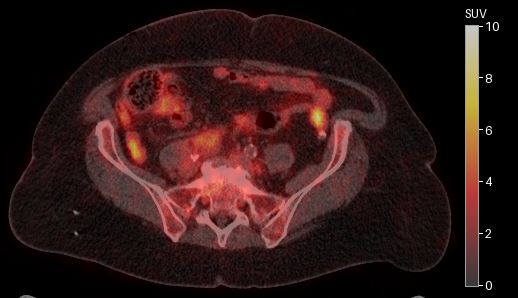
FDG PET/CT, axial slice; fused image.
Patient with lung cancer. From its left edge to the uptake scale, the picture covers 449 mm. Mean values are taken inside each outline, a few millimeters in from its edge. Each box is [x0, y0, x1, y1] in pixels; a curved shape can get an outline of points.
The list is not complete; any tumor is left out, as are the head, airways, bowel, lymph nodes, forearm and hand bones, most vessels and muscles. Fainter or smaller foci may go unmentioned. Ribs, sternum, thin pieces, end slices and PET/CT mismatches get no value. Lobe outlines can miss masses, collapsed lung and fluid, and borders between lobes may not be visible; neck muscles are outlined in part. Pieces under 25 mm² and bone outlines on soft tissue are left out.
Pelvic level.
The left iliac artery is at [244, 144, 257, 157]. Right iliac artery, [190, 130, 218, 160], overlapped by the focus. The left iliac vein is at [233, 153, 257, 177]. Right iliac vein: [181, 161, 195, 176]. Left deep back muscles [230, 227, 258, 248]: SUVmean about 1.1. Right deep back muscles, [185, 224, 215, 246], SUVmean about 1.0. Left gluteus maximus: [291, 224, 318, 239]. Left gluteus medius outline 355,143 364,150 366,169 354,196 310,222 294,226 294,215 302,201 311,190 335,176 347,162: SUVmean about 0.9. The right gluteus medius is at [85, 153, 160, 223], SUVmean about 0.8. Left iliacus outline 330,137 334,140 334,148 326,168 290,191 288,181 322,156: SUVmean about 1.1. The left psoas is at [265, 144, 293, 171], SUVmean about 1.1. The right psoas is at [161, 141, 190, 171], SUVmean about 1.8. The right iliacus is at [130, 164, 163, 185]. Left ilium, outline 339,118 350,124 343,162 304,193 287,223 286,234 277,245 268,248 262,229 294,193 327,168 333,157 335,121, SUVmean about 2.3. The right ilium is at outline 102,120 110,120 112,124 113,145 120,159 139,177 160,187 164,199 184,224 184,231 175,242 164,231 161,213 148,190 111,163 99,149 96,126, SUVmean about 2.3. Sacrum, outline 210,161 243,170 244,179 251,186 283,198 283,205 258,223 251,217 250,203 239,197 235,206 249,222 234,226 221,245 216,232 207,223 196,220 199,213 210,209 207,194 201,194 195,200 186,216 186,211 182,214 182,210 164,196 165,190 200,180 204,176 202,167, SUVmean about 3.0.
There is a focus of increased uptake in the right iliac artery (peak SUV 5.2 in this picture), at [196, 134, 217, 147].
Further areas of uptake in the abdomen or pelvis: [311, 106, 323, 128], [129, 139, 141, 159], [159, 98, 169, 112], [121, 110, 126, 120] and [173, 105, 178, 112]; brightest of these: peak SUV 9.2 in this picture.